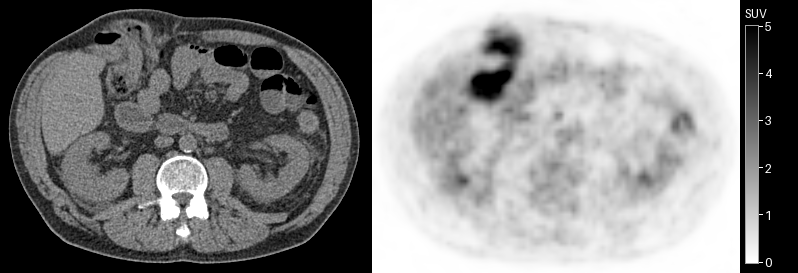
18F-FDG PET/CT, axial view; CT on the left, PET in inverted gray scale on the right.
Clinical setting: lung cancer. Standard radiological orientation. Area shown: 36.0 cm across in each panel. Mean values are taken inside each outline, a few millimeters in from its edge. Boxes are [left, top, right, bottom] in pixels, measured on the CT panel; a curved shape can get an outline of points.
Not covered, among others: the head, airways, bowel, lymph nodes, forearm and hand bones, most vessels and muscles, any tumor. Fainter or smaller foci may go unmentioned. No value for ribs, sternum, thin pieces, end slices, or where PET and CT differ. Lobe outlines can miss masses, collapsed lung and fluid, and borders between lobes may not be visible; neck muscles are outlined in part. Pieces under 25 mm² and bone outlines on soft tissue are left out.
Abdominal level.
Left kidney [240, 134, 308, 199]: mean SUV 1.7. The right kidney is at [63, 131, 128, 199], mean SUV 1.9. Liver [40, 54, 105, 153]: mean SUV 1.7. Aorta [180, 134, 196, 151]: mean SUV 1.7. The IVC is at [155, 136, 172, 147]. Left paraspinal muscles, [192, 209, 262, 250], mean SUV 0.7. Right paraspinal muscles [107, 211, 177, 248]: mean SUV 0.8. Left psoas muscle [206, 159, 231, 198]: mean SUV 0.9. Right psoas muscle, [132, 156, 157, 198], mean SUV 0.8. Vertebrae (parts of two levels) [138, 157, 208, 219] and [167, 206, 179, 218] and [187, 206, 202, 216] and [177, 228, 188, 235]: mean SUV 1.7.
There is also increased uptake at [117, 40, 143, 55] (peak above the display maximum of SUV 5), outside the named organs. Uptake is also increased at [99, 67, 139, 99] (peak above the display maximum of SUV 5).